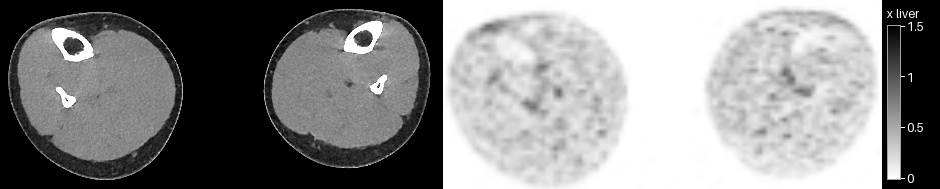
[18F]FDG PET/CT, axial view; CT on the left, PET in inverted gray scale on the right.
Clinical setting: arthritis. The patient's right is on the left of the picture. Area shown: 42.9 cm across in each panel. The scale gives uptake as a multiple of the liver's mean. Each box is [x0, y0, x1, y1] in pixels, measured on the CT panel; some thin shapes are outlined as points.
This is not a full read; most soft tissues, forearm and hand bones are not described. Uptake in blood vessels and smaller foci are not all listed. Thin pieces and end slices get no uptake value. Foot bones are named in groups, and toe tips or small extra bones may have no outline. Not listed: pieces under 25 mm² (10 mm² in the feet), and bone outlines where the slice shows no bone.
Lower legs.
[{"structure": "left fibula", "location": "[371, 73, 387, 94]"}, {"structure": "right fibula", "location": "[56, 86, 75, 108]"}, {"structure": "left tibia", "location": "[343, 20, 382, 54]", "uptake": "mean uptake 0.1 times the liver's"}, {"structure": "right tibia", "location": "[51, 27, 92, 62]", "uptake": "mean uptake 0.1 times the liver's"}]